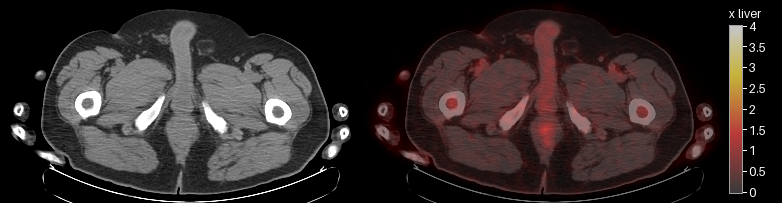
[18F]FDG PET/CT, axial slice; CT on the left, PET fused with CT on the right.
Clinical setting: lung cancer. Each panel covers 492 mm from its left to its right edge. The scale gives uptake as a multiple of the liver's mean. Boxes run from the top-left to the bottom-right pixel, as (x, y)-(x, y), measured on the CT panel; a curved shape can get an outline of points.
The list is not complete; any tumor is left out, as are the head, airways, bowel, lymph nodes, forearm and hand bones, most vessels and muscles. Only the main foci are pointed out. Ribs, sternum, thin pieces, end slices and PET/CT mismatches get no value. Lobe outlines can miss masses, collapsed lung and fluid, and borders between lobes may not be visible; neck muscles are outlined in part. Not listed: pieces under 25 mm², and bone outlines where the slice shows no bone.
The slice passes through the pelvis.
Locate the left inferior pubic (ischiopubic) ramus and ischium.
At (203, 102)-(225, 133).
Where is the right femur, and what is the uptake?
At (75, 91)-(101, 117); mean uptake 0.7 times the liver's.
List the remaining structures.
Right gluteus maximus: (79, 127)-(156, 170); mean uptake 0.3 times the liver's
Left gluteus maximus: (210, 133)-(289, 179); mean uptake 0.2 times the liver's
Right inferior pubic (ischiopubic) ramus and ischium: (136, 96)-(164, 130); mean uptake 0.7 times the liver's
Left femur: (265, 98)-(291, 124); mean uptake 0.5 times the liver's